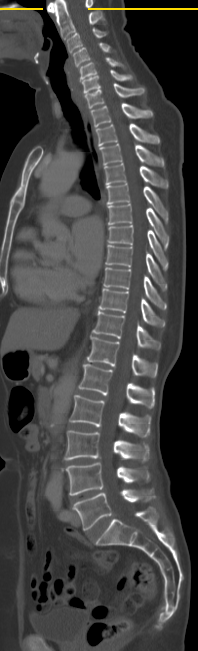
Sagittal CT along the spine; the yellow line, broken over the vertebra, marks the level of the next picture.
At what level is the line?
The line crosses the front arch of C1, the atlas.
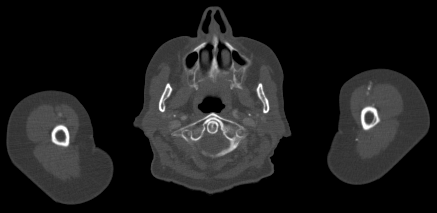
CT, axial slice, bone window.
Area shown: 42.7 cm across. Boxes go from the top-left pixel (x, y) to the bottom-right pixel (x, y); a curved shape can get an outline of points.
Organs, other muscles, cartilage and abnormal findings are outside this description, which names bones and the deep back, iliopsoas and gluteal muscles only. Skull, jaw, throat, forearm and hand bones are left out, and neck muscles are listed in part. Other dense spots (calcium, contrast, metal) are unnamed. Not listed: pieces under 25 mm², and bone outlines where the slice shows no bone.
C1 vertebra: outline (211, 112) (247, 129) (246, 136) (232, 150) (230, 140) (215, 119) (204, 125) (203, 134) (196, 141) (171, 134). The part of C2 is at (207, 122) to (218, 133). The left humerus is at (360, 105) to (379, 130). Right humerus: (51, 124) to (69, 147).